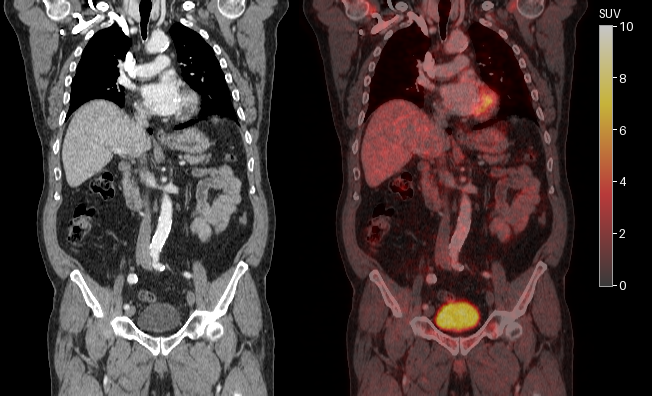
FDG PET/CT, coronal reformat; CT on the left, PET fused with CT on the right.
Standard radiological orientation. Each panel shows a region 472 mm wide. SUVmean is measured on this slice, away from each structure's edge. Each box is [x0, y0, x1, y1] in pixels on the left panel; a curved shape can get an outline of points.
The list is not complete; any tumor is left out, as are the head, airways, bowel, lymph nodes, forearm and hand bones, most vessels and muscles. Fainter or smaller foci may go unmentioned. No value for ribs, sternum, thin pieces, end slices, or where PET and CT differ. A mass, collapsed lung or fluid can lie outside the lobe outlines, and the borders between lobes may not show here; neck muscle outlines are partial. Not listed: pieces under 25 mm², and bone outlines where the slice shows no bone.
The plane lies in the middle of the trunk.
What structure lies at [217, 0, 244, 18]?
Left humerus, SUVmean 0.6.
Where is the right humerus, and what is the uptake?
At [43, 0, 69, 20]; SUVmean 1.0.
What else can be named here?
Right lower lobe: outline 97,94 116,94 117,96 120,94 123,98 123,104 119,106 113,100 103,97 89,98 79,104 67,117 70,99 76,96 96,96 and [148, 129, 151, 132]
Stomach: [164, 128, 208, 153]; SUVmean 1.7
Right gluteus medius: [60, 293, 70, 322]
Portal and splenic vein: [111, 148, 126, 155] and [180, 161, 184, 166]
Left common iliac artery: [152, 251, 163, 269]
Right ribs: [101, 21, 111, 27] and [86, 30, 92, 38] and [74, 47, 81, 55] and [70, 62, 75, 70] and [65, 77, 70, 85] and [64, 92, 69, 104] and [59, 111, 64, 125] and [53, 141, 58, 153] and [54, 169, 60, 179] and [54, 191, 58, 198]
Left gluteus minimus: [232, 280, 246, 324]; SUVmean 0.8
Left lower lobe: [175, 120, 193, 128] and [200, 111, 212, 117]
Right iliac vein: [125, 306, 134, 316]
Left ribs: [180, 19, 191, 25] and [200, 30, 207, 38] and [213, 45, 219, 53] and [220, 58, 226, 67] and [225, 73, 231, 82] and [232, 90, 238, 100] and [238, 107, 243, 119] and [245, 131, 250, 144] and [248, 158, 252, 170] and [250, 186, 254, 192]
Pulmonary artery: [134, 54, 169, 76]; SUVmean 1.3
Left clavicle: [183, 2, 193, 10]
Right gluteus minimus: [71, 283, 85, 316]; SUVmean 1.0
Left upper lobe: [170, 24, 235, 117]; SUVmean 0.6
Myocardium: [176, 88, 197, 119]; SUVmean 4.3
Right upper lobe: [72, 24, 128, 83]; SUVmean 0.5
Left iliac artery: [184, 272, 191, 277]
Left femur: [205, 321, 223, 339] and [233, 392, 241, 395]
Left ventricle: [180, 96, 182, 108]
Right hip bone: outline 120,315 121,317 122,315 128,317 141,332 152,338 158,338 158,352 155,356 146,346 135,339 128,339 115,333 111,321; SUVmean 1.7
Left iliopsoas: [192, 265, 234, 309] and [218, 332, 235, 361]; SUVmean 0.8
Right common iliac vein: [135, 255, 144, 264]
Pancreas: [183, 156, 207, 164] and [131, 180, 136, 189]; SUVmean 1.4
Right atrium: [135, 101, 148, 115]
Left gluteus medius: [243, 280, 259, 318]; SUVmean 0.9
Inferior vena cava: [136, 193, 150, 254] and [133, 111, 148, 159] and [140, 167, 146, 185]; SUVmean 1.2
Left atrium: [140, 77, 179, 115]; SUVmean 1.6
Right iliac artery: [127, 274, 136, 282] and [124, 304, 128, 309]; SUVmean 1.5
Right iliopsoas: [84, 276, 120, 320] and [86, 338, 105, 359]; SUVmean 1.0
Right thyroid lobe: [128, 0, 139, 22]; SUVmean 1.5
Left ilium, acetabulum and pubic bone: outline 239,261 245,263 247,267 237,280 233,296 226,306 226,311 223,314 213,316 198,337 184,335 164,356 161,352 161,338 176,334 195,310 212,312 231,281; SUVmean 1.5
Aorta: [150, 193, 171, 250] and [147, 34, 167, 52]; SUVmean 1.5
Urinary bladder: [138, 304, 179, 331]; peak SUV 8.3 in this picture
Right middle lobe: [70, 79, 123, 98]; SUVmean 0.5
Right clavicle: [97, 2, 107, 10]
Left common iliac vein: [142, 257, 151, 269]
Right ilium: outline 74,268 77,268 80,272 87,288 97,300 101,316 94,314 92,308 87,305 79,285 72,281 70,272; SUVmean 1.4
Left thyroid lobe: [151, 0, 158, 18]; SUVmean 0.9
Liver: [62, 99, 135, 187] and [144, 137, 150, 149]; SUVmean 2.1
Left iliac vein: [186, 291, 193, 305]
There is a focus of increased uptake in the right arm or shoulder (peak SUV 3.9 in this picture), at [70, 6, 75, 12].